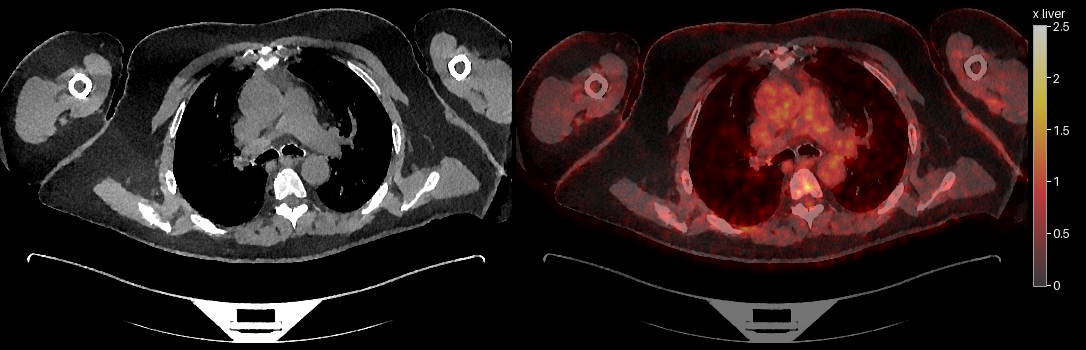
PET/CT with FDG, axial slice; CT on the left, PET fused with CT on the right.
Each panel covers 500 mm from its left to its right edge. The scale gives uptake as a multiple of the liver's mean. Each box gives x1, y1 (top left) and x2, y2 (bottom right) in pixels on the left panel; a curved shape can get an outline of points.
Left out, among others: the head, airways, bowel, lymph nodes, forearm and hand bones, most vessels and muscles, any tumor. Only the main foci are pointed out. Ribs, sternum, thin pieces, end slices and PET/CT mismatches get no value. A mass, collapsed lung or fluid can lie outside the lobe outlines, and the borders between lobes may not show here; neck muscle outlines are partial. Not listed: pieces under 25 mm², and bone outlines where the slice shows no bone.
Thoracic level.
On this slice:
Left lower lobe: x1=318 y1=162 x2=383 y2=212; mean uptake 0.3 times the liver's
Right lower lobe: x1=184 y1=168 x2=266 y2=226; mean uptake 0.3 times the liver's
Left upper lobe: x1=288 y1=52 x2=392 y2=175; mean uptake 0.2 times the liver's
Right upper lobe: x1=173 y1=69 x2=260 y2=195; mean uptake 0.2 times the liver's
Aorta: x1=239 y1=84 x2=280 y2=121 and x1=301 y1=155 x2=331 y2=184; mean uptake 0.9 times the liver's
Pulmonary artery: outline 289,87 302,88 311,118 337,143 337,155 318,152 291,132 278,136 267,146 252,147 252,143 280,118 284,93; mean uptake 0.9 times the liver's
Left deep back muscles: x1=298 y1=213 x2=328 y2=232; mean uptake 0.5 times the liver's
Right deep back muscles: x1=260 y1=217 x2=290 y2=236; mean uptake 0.4 times the liver's
Left humerus: x1=450 y1=53 x2=470 y2=78; mean uptake 0.3 times the liver's
Right humerus: x1=67 y1=72 x2=91 y2=98; mean uptake 0.4 times the liver's
Left scapula: x1=402 y1=173 x2=440 y2=209
Right scapula: x1=140 y1=204 x2=169 y2=230
Sternum: x1=254 y1=48 x2=279 y2=67
Vertebra: x1=273 y1=170 x2=306 y2=200 and x1=276 y1=205 x2=307 y2=227; mean uptake 1.0 times the liver's
Right ribs: x1=171 y1=97 x2=185 y2=135 and x1=166 y1=170 x2=174 y2=192 and x1=189 y1=214 x2=220 y2=232
Left ribs: x1=346 y1=62 x2=379 y2=92 and x1=392 y1=122 x2=400 y2=152 and x1=365 y1=182 x2=388 y2=213